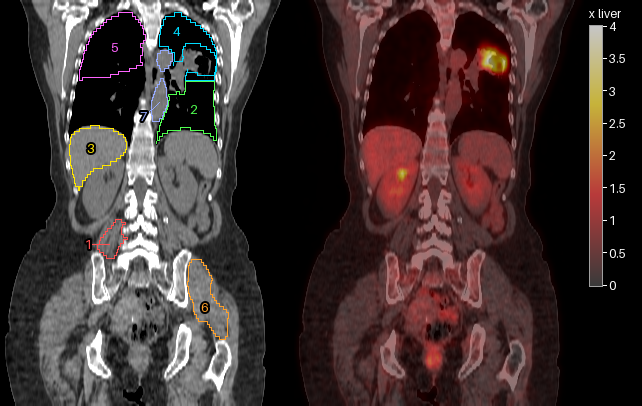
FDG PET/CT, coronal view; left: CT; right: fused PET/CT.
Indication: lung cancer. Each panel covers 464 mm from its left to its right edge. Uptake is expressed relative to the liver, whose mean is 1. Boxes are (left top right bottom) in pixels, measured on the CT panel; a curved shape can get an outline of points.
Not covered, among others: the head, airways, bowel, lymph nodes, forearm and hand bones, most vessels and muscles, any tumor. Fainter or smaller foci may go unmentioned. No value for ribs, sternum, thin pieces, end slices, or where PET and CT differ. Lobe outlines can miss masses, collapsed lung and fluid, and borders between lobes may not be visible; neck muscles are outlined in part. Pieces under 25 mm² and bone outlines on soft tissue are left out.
The plane lies in the back part of the trunk.
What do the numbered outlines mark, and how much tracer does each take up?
1: right paraspinal muscles, about 0.3 x liver
2: lower lobe of the left lung, about 0.3 x liver
3: liver, here 1.1 times the whole liver's mean
4: upper lobe of the left lung, about 0.3 x liver
5: upper lobe of the right lung, about 0.3 x liver
6: left gluteus medius, about 0.3 x liver
7: aorta, about 0.7 x liver
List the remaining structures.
Left kidney: (159 156 197 214); about 1.0 x liver
Right kidney: (83 159 123 218); about 1.2 x liver
Lower lobe of the right lung: (69 66 145 143); about 0.3 x liver
Spleen: (164 131 216 177); about 0.7 x liver
Pulmonary artery: (170 69 183 86)
Left paraspinal muscles: (156 225 178 252); about 0.3 x liver
Left gluteus maximus: (228 309 236 339)
Right gluteus maximus: (40 275 80 405); about 0.3 x liver
Right gluteus medius: (83 259 91 293)
Left psoas muscle: (156 181 158 186)
Right psoas muscle: (123 181 124 190)
Left iliac bone: (169 250 190 308); about 0.7 x liver
Left pelvic bone: (164 325 191 380); about 0.5 x liver
Right iliac bone: (92 253 107 302); about 0.7 x liver
Right ischium: (86 331 110 377); about 0.4 x liver
Sacrum: (128 259 172 299) and (105 259 127 299); about 0.7 x liver
Left clavicle: (204 0 216 8)
Right clavicle: (73 0 96 5)
Left femur: (204 340 230 389); about 0.2 x liver
Left humerus: (231 0 252 21); about 0.2 x liver
Right humerus: (54 0 68 11)
Left scapula: outline 215,6 222,6 223,9 230,9 231,15 233,16 235,21 236,22 241,22 241,30 238,44 238,55 236,59 236,68 234,69 233,72 231,86 227,97 227,102 225,102 224,97 228,93 229,84 231,83 231,37 228,30 228,25 226,24 226,22 225,21 216,21 214,15; about 0.4 x liver
Right scapula: outline 71,3 75,3 76,6 88,6 88,15 83,21 78,21 71,28 68,37 62,75 64,91 64,96 62,96 62,72 66,49 65,22 62,16; about 0.6 x liver
Vertebrae (parts of 13 levels): (126 0 129 2) and (132 0 160 18) and (144 16 160 30) and (146 31 158 43) and (147 44 154 49) and (137 109 149 118) and (134 119 151 133) and (130 134 153 149) and (127 153 155 168) and (128 169 153 183) and (124 191 136 218) and (144 191 156 214) and (124 206 129 218) and (151 206 156 218) and (130 215 153 233) and (163 215 167 221) and (153 228 156 233) and (123 234 154 249) and (122 250 154 261); about 0.7 x liver
Right ribs: (117 0 129 8) and (95 19 103 27) and (85 31 90 40) and (78 47 83 52) and (75 59 80 68) and (72 75 77 83) and (70 91 74 102) and (67 109 71 121) and (64 134 68 143) and (66 162 69 171) and (73 187 76 193)
Left ribs: (166 3 187 15) and (201 25 208 30) and (212 34 217 40) and (217 47 222 52) and (217 59 222 65) and (216 75 220 83) and (214 91 218 102) and (215 116 218 124) and (218 137 221 149) and (217 169 220 177) and (209 194 211 199)
Increased uptake in or close to the right kidney lies at (104 169 113 180); up to 3.3 x liver.
A focus of increased uptake lies in the chest, left of the midline, next to the upper lobe of the left lung, at (185 47 214 74); up to 3.9 x liver.